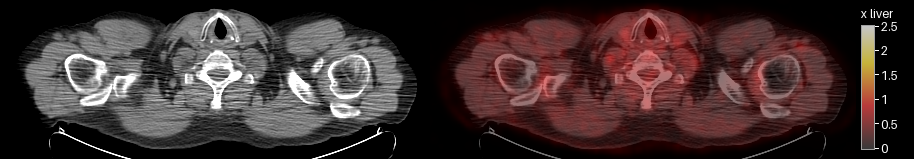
18F-FDG PET/CT, axial view; CT on the left, PET fused with CT on the right.
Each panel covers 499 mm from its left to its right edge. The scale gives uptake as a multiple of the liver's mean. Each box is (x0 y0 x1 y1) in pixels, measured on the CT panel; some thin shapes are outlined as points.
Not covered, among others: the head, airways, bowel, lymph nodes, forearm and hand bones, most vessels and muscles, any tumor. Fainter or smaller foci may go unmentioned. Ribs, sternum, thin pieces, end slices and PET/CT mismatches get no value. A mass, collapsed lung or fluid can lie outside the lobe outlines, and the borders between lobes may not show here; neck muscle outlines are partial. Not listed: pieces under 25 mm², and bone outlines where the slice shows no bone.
Level of the lower cervical spine.
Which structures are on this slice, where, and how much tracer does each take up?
Structures:
- Right lobe of the thyroid: (191 31 198 40)
- Left paraspinal muscles (part): (224 84 247 108); about 0.4 x liver
- Right paraspinal muscles (part): (186 83 210 106); about 0.5 x liver
- Left clavicle: (289 72 314 101); about 0.2 x liver
- Right clavicle: (112 74 136 95)
- Left humerus: (328 54 369 100); about 0.2 x liver
- Right humerus: (65 54 106 94); about 0.3 x liver
- Left scapula: (331 99 357 117) and (316 61 321 67); about 0.2 x liver
- Right scapula: (81 82 112 105); about 0.3 x liver
- Vertebrae (parts of two levels): outline 215,51 226,55 232,61 231,68 241,73 223,88 217,108 211,105 214,98 212,87 198,78 191,68 194,66 196,71 201,70 203,65 195,64 202,62 and (185 74 192 83) and (245 74 252 82); about 0.6 x liver